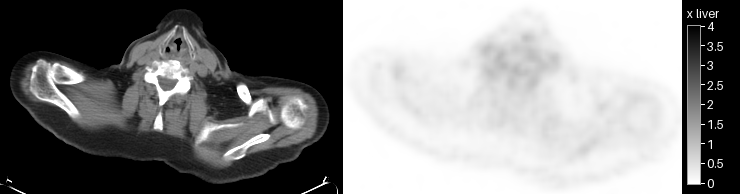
[18F]FDG PET/CT, axial view; CT on the left, PET in inverted gray scale on the right.
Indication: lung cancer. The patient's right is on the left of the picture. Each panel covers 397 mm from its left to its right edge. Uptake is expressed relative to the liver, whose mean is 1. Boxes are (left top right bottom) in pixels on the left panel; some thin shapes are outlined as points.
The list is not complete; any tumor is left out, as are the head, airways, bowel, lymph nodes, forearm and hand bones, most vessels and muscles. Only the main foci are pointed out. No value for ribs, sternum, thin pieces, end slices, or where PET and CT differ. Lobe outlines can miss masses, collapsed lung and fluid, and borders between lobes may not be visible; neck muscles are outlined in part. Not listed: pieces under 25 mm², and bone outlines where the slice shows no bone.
Middle of the neck.
[{"structure": "left deep back muscles (part)", "location": "(165 107 184 127)", "uptake": "mean uptake 0.5 times the liver's"}, {"structure": "right deep back muscles (part)", "location": "(140 103 152 117)"}, {"structure": "left clavicle", "location": "(238 86 252 106)"}, {"structure": "right clavicle", "location": "(52 65 82 83)"}, {"structure": "left humerus", "location": "(281 97 305 128)", "uptake": "mean uptake 0.3 times the liver's"}, {"structure": "left scapula", "location": "outline 259,134 267,134 269,137 264,141 252,144 239,157 226,155 231,149 and (250 100 274 121) and (203 123 242 137)"}, {"structure": "right scapula", "location": "outline 42,63 51,66 54,87 74,107 75,113 71,114 31,91 34,68", "uptake": "mean uptake 0.3 times the liver's"}, {"structure": "cervical vertebrae (parts of three levels)", "location": "(145 62 192 88) and outline 156,83 164,92 171,91 177,85 187,89 184,93 175,92 171,94 160,105 159,91 and (154 114 162 129)", "uptake": "mean uptake 1.0 times the liver's"}]